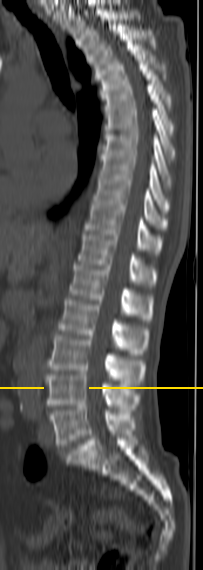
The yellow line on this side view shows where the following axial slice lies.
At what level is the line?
The slice is at L4.
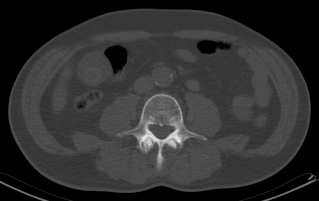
CT, axial slice, bone window.
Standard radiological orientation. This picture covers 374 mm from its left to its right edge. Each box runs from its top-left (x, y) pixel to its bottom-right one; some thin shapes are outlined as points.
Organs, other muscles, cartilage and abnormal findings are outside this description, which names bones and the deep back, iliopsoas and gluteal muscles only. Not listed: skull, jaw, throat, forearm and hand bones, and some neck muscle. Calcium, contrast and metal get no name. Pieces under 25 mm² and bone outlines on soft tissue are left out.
On this slice:
Part of L3: (144, 139) to (152, 151) and (168, 141) to (175, 147)
L4 vertebra: outline (156, 94) (172, 97) (180, 108) (184, 127) (205, 138) (190, 136) (181, 145) (175, 140) (166, 142) (161, 148) (162, 159) (159, 162) (158, 144) (150, 138) (144, 141) (141, 149) (133, 134) (117, 135) (138, 125) (145, 103)
Left deep back muscles: (166, 143) to (219, 181)
Right deep back muscles: (98, 143) to (153, 182)
Left psoas: (186, 94) to (218, 134)
Right psoas: (101, 95) to (138, 133)